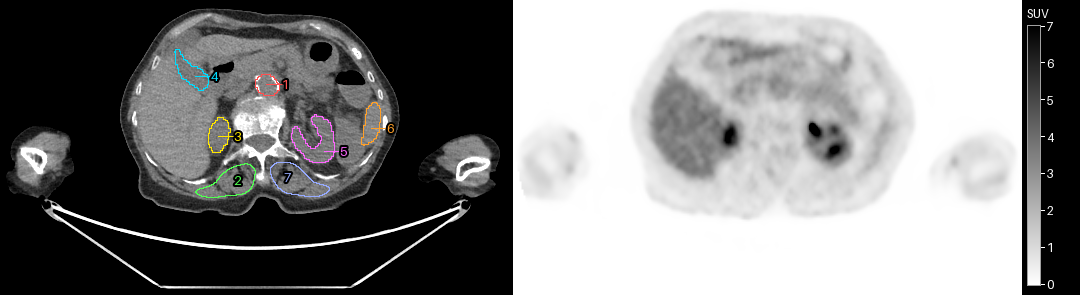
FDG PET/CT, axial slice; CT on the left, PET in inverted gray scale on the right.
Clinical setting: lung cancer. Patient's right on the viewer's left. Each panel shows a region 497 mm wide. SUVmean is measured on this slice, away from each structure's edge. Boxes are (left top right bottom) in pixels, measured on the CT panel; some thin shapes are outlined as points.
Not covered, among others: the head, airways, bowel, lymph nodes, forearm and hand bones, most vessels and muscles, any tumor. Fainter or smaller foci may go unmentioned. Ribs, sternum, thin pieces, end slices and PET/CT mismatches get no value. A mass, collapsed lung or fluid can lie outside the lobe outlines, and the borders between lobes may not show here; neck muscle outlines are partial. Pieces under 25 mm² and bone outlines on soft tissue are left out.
Abdominal level.
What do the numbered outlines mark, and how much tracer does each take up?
1: aorta, SUVmean 3.0
2: right deep back muscles, SUVmean 1.1
3: right kidney, SUVmean 5.9
4: gallbladder, SUVmean 1.2
5: left kidney, SUVmean 4.8
6: spleen, SUVmean 1.9
7: left deep back muscles, SUVmean 1.0
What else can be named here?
Liver: (138 51 216 178) and (180 34 274 65); SUVmean 3.2
Pancreas: (237 45 305 79) and (304 83 313 88); SUVmean 2.0
Stomach: (301 39 337 84); SUVmean 1.8
Inferior vena cava: (224 83 245 98)
Left humerus: (457 157 488 180); SUVmean 0.5
Right humerus: (21 147 46 173); SUVmean 0.5
Vertebra: outline 271,107 283,111 277,140 297,158 267,154 262,167 255,155 229,159 244,145 263,153 276,142 267,133 244,138 235,123 240,114 255,114 259,109 and (257 172 262 178); SUVmean 1.6
Right ribs: (152 57 158 68) and (136 83 140 94) and (132 112 136 124) and (146 154 155 165) and (186 180 205 183)
Left ribs: (356 50 360 58) and (368 72 374 81) and (378 91 382 98) and (383 117 386 128) and (361 153 371 164) and (315 174 335 178)
On PET there is increased uptake at (296 122 308 138), (313 143 330 158) and (318 127 324 133), in or next to the left kidney (brightest of these: peak above SUV 7, the top of the scale). On PET there is increased uptake at (210 125 223 145), in or next to the right kidney (peak above SUV 7, the top of the scale).